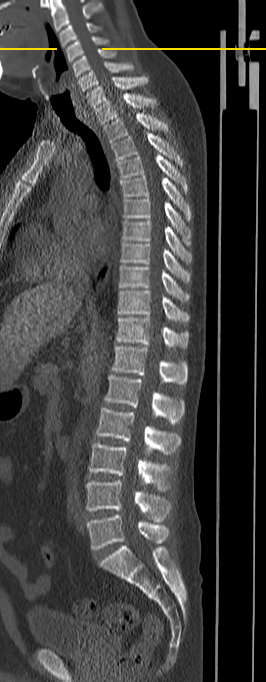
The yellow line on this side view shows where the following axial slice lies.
The line runs through the body of C4.
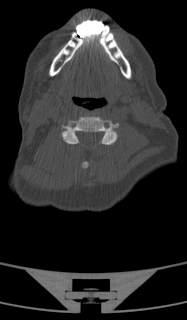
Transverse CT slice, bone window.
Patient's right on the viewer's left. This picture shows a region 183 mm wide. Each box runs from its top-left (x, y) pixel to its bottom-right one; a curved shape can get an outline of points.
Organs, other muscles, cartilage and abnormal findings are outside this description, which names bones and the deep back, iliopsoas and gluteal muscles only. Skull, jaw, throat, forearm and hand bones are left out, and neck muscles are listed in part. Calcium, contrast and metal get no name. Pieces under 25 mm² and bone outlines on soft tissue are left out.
Structures:
- C4: (63, 117) to (118, 144)
- Part of C5: (83, 162) to (88, 167)